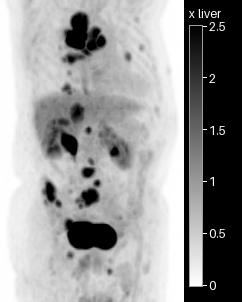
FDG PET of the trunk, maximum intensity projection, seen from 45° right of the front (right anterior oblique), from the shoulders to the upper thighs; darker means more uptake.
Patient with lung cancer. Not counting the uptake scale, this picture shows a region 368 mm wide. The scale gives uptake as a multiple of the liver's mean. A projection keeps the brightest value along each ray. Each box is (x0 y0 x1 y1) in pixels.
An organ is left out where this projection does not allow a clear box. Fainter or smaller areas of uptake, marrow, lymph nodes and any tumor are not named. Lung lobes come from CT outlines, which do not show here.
[{"structure": "right kidney", "location": "(37 109 77 160)", "uptake": "peak above 2.5 times the liver's mean, the top of the scale"}, {"structure": "left kidney", "location": "(97 129 136 172)", "uptake": "peak above 2.5 times the liver's mean, the top of the scale"}, {"structure": "urinary bladder", "location": "(65 219 119 250)", "uptake": "peak above 2.5 times the liver's mean, the top of the scale"}]
An area of increased uptake lies in the chest, right of the midline, covering (63 11 102 52); peak above 2.5 times the liver's mean, the top of the scale. Focal uptake over the spine, at (81 166 94 177): peak above 2.5 times the liver's mean, the top of the scale. There is a focus of increased uptake over the sacrum (peak above 2.5 times the liver's mean, the top of the scale), at (80 189 99 205). Focal uptake over the right hip bone, at (45 181 56 202): peak above 2.5 times the liver's mean, the top of the scale. A focus of increased uptake lies over the right hip bone, at (64 219 73 230); peak above 2.5 times the liver's mean, the top of the scale. A focus of increased uptake lies over the spine, at (65 52 86 65); peak above 2.5 times the liver's mean, the top of the scale. At the edge of a vertebra, degenerative change or muscle can take up FDG; infection, inflammation or a tumor can look the same.